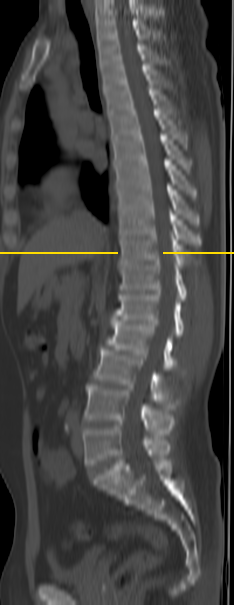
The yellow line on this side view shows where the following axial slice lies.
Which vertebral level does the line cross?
Level: T11.
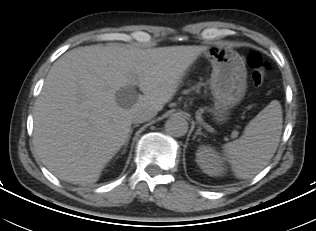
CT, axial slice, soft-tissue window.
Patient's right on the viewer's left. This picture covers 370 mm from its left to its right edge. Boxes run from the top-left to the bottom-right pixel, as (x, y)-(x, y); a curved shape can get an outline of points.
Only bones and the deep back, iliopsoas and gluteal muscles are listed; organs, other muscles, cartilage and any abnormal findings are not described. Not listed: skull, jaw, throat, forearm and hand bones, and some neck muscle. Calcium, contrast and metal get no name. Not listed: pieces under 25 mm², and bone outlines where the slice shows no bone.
| Structure | Location |
|---|---|
| T11 vertebra | (129, 133)-(176, 190) |
| left 7th rib | (271, 49)-(283, 65) |
| left 8th rib | (287, 86)-(291, 101) |
| left 9th rib | (283, 125)-(291, 140) |
| left 10th rib | (252, 167)-(270, 183) |
| left 11th rib | (201, 192)-(222, 198) |
| right 7th rib | (51, 46)-(67, 60) |
| right 8th rib | (34, 80)-(42, 95) |
| right 9th rib | (27, 116)-(31, 134) |
| right 10th rib | (41, 168)-(58, 185) |
| right 11th rib | (95, 180)-(121, 192) |
| left deep back muscles | (155, 185)-(204, 209) |
| right deep back muscles | (99, 184)-(147, 203) |